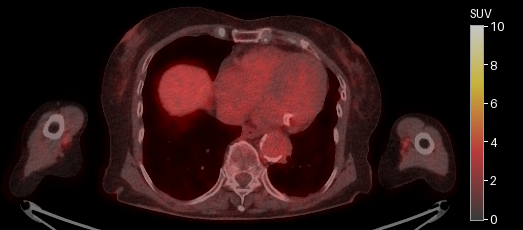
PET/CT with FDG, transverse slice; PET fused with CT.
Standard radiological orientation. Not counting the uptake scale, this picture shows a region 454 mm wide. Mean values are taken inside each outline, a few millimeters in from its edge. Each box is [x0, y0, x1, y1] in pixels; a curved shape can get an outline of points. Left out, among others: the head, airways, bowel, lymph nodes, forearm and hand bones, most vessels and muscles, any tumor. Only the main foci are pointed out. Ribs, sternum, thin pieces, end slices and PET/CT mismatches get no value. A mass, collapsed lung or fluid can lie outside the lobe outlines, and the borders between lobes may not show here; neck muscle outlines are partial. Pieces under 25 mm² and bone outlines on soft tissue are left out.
Lower chest and upper abdomen.
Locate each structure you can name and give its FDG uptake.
Liver [160, 66, 209, 113]: SUVmean about 3.3. Left lower lobe, [268, 107, 336, 196], SUVmean about 0.8. Right lower lobe, [142, 77, 239, 199], SUVmean about 0.8. The right middle lobe is at [146, 37, 232, 79], SUVmean about 0.5. The left upper lobe is at [325, 70, 339, 108]. Myocardium, outline 298,55 311,56 322,64 327,76 327,94 317,117 302,128 292,129 283,122 300,120 312,110 318,99 321,77 317,67 312,62 300,61 287,71 266,104 260,93 276,70, SUVmean about 1.9. Left atrium: [264, 108, 278, 120]. Right atrium [214, 67, 257, 119]: SUVmean about 2.6. Left ventricle [267, 61, 320, 121]: SUVmean about 2.6. The right ventricle is at [233, 47, 297, 93], SUVmean about 2.6. The aorta is at [260, 132, 290, 160], SUVmean about 2.8. Inferior vena cava at [216, 106, 244, 123]. The left deep back muscles are at [246, 193, 283, 209], SUVmean about 1.2. Right deep back muscles [204, 193, 237, 208]: SUVmean about 1.1. The left humerus is at [414, 132, 433, 153], SUVmean about 0.5. Right humerus, [43, 114, 63, 138], SUVmean about 0.6. Sternum: [232, 30, 261, 41]. Vertebrae (parts of two levels), [224, 142, 261, 186] and [230, 186, 254, 200], SUVmean about 1.8. The right ribs are at [142, 54, 151, 72] and [138, 83, 142, 95] and [137, 104, 142, 117] and [139, 129, 143, 142] and [141, 166, 153, 190] and [192, 169, 225, 202]. Left ribs at [305, 43, 318, 57] and [338, 77, 345, 88] and [340, 89, 345, 100] and [336, 105, 341, 117] and [333, 130, 337, 143] and [260, 168, 286, 199] and [323, 172, 335, 191].